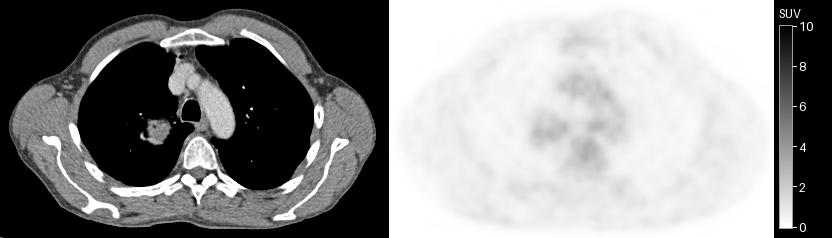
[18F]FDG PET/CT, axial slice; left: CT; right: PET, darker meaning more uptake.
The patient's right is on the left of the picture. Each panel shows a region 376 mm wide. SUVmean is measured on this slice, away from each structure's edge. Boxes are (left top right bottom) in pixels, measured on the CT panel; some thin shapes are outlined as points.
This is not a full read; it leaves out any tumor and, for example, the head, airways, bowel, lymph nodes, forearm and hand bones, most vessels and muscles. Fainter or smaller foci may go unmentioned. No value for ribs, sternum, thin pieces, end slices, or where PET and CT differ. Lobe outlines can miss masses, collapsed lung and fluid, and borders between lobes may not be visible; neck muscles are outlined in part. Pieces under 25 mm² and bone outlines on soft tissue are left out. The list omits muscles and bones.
Chest.
[{"structure": "left lower lobe", "location": "(213 138 306 189)", "uptake": "SUVmean about 0.5"}, {"structure": "right lower lobe", "location": "(122 149 178 185)"}, {"structure": "left upper lobe", "location": "(196 39 312 149)", "uptake": "SUVmean about 0.5"}, {"structure": "right upper lobe", "location": "(79 44 192 180)", "uptake": "SUVmean about 0.5"}, {"structure": "aorta", "location": "(199 87 234 137)", "uptake": "SUVmean about 1.8"}]